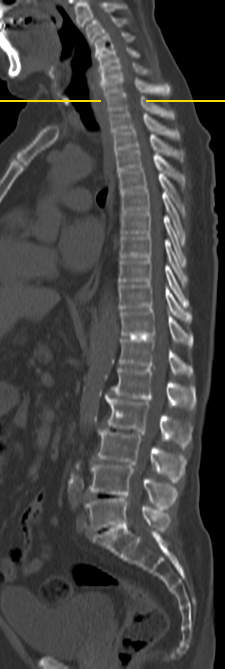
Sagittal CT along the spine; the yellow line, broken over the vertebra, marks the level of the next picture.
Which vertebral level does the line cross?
Level: T1.
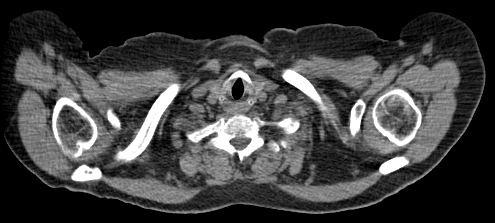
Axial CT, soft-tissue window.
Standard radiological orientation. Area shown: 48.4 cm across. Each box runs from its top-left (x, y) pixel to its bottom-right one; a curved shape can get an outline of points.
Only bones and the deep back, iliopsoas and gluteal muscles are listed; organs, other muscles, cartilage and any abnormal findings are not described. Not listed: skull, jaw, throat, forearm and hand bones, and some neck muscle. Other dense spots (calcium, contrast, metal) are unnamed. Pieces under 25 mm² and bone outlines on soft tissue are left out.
T1 vertebra at (208, 116) to (262, 158). Part of T2 at (269, 144) to (277, 150). Left 1st rib at (278, 119) to (297, 132). Right 1st rib: (189, 124) to (217, 141). Left clavicle: outline (287, 71) (300, 75) (311, 84) (329, 116) (314, 100) (284, 77). Right clavicle at outline (172, 86) (177, 90) (159, 116) (144, 148) (129, 160) (117, 160) (115, 154) (135, 139) (153, 105). Left humerus at (372, 89) to (420, 145). Right humerus: (53, 96) to (97, 157). Left scapula: (349, 101) to (364, 139) and (380, 156) to (407, 173). Right scapula at (73, 164) to (100, 180) and (109, 113) to (118, 125). The left deep back muscles are at (248, 151) to (277, 180). Right deep back muscles: (203, 151) to (233, 180).